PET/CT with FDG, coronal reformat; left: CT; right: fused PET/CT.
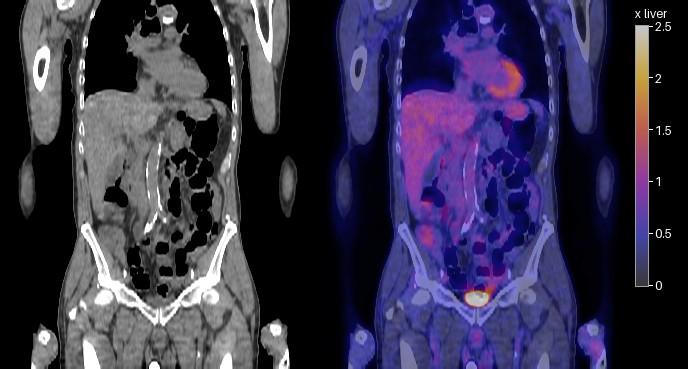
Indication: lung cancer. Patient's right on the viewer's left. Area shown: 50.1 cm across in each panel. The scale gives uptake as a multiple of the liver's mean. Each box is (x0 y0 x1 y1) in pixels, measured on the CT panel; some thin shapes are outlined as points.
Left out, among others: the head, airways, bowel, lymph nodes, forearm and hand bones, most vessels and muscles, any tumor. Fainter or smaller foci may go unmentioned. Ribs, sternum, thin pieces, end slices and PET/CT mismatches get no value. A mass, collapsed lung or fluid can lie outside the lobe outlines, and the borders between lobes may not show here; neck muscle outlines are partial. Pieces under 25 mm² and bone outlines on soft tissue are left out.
The plane lies in the middle of the trunk.
| Structure | Location | Uptake |
|---|---|---|
| urinary bladder | (147 294 174 305) | peak above 2.5 times the liver's mean, the top of the scale |
| gallbladder | (105 159 122 183) | mean uptake 0.3 times the liver's |
| liver | (85 91 165 209) | here 1.0 times the whole liver's mean |
| left lower lobe | (205 91 231 108) | - |
| right lower lobe | (85 66 135 96) | mean uptake 0.4 times the liver's |
| right middle lobe | (86 47 135 80) | mean uptake 0.3 times the liver's |
| left upper lobe | (156 0 229 90) | mean uptake 0.2 times the liver's |
| right upper lobe | (86 0 148 55) | mean uptake 0.2 times the liver's |
| pancreas | (171 125 185 146) | mean uptake 0.6 times the liver's |
| spleen | (214 100 225 115) | - |
| stomach | (173 100 211 121) | mean uptake 1.0 times the liver's |
| myocardium | outline 188,59 189,63 194,63 195,66 198,66 206,78 207,87 200,96 192,96 191,99 180,99 179,96 173,96 172,93 169,93 169,88 177,91 178,94 194,94 200,87 198,75 188,65 185,65 | - |
| left atrium | (144 50 182 87) | mean uptake 0.8 times the liver's |
| right atrium | (139 78 153 90) | - |
| left ventricle | (171 66 199 93) | mean uptake 1.0 times the liver's |
| aorta | (146 141 161 212) and (160 6 176 18) | mean uptake 0.8 times the liver's |
| left common iliac artery | (158 210 167 221) | - |
| left external iliac or femoral artery | (190 269 194 277) | - |
| right common iliac artery | (145 213 157 230) | - |
| right external iliac artery | (123 272 126 274) | - |
| left external iliac or femoral vein | (186 275 191 284) | - |
| right external iliac or femoral vein | (125 275 129 284) | - |
| inferior vena cava | (136 138 147 212) and (137 88 154 99) | mean uptake 0.7 times the liver's |
| portal and splenic vein | (118 128 135 140) | - |
| pulmonary artery | (132 38 159 49) and (165 28 175 40) | mean uptake 0.7 times the liver's |
| left gluteus medius | (230 241 248 287) | mean uptake 0.3 times the liver's |
| right gluteus medius | (65 244 83 296) | mean uptake 0.3 times the liver's |
| left gluteus minimus | (222 244 236 290) | mean uptake 0.3 times the liver's |
| right gluteus minimus | (82 241 94 287) | mean uptake 0.3 times the liver's |
| left iliopsoas | outline 219,235 221,235 220,243 213,253 207,271 202,277 197,277 197,260 206,250 210,249 and (205 306 222 327) | mean uptake 0.3 times the liver's |
| right iliopsoas | outline 99,241 100,244 104,244 113,259 116,260 121,280 113,280 108,263 105,262 105,256 100,249 and (96 310 111 327) | mean uptake 0.4 times the liver's |
| left ilium, acetabulum and pubic bone | outline 227,222 232,222 236,230 226,241 226,246 221,256 218,280 215,281 215,284 204,285 199,302 192,302 191,305 178,305 170,318 164,324 161,324 159,310 164,310 165,306 174,303 183,291 186,291 187,288 194,284 194,281 198,281 199,278 205,278 208,274 212,260 225,234 | mean uptake 0.4 times the liver's |
| right ilium, acetabulum and pubic bone | outline 86,222 90,225 93,237 101,250 101,255 106,263 111,280 119,281 120,285 124,285 128,291 133,291 146,306 150,306 151,310 156,310 157,321 155,324 147,315 143,315 137,305 126,305 125,302 118,302 115,291 111,287 102,287 99,284 98,266 92,247 81,230 82,225 85,225 | mean uptake 0.5 times the liver's |
| left femur | (203 288 218 302) and (220 350 231 368) | - |
| right femur | (83 341 99 368) and (95 288 113 305) and (69 306 76 318) and (80 300 86 309) | mean uptake 0.2 times the liver's |
| left humerus | (251 0 272 62) | mean uptake 0.1 times the liver's |
| right humerus | (34 47 49 90) | mean uptake 0.2 times the liver's |
| right scapula | (57 0 74 8) | mean uptake 0.3 times the liver's |
| right ribs | (90 9 94 18) and (83 38 87 46) and (80 59 84 68) and (80 75 83 83) and (80 94 83 108) and (80 122 83 133) and (79 144 82 152) | - |
| left ribs | (214 6 219 15) and (223 28 227 40) and (228 56 232 65) and (231 75 234 87) and (232 100 236 112) and (233 128 235 140) and (227 156 230 165) | - |